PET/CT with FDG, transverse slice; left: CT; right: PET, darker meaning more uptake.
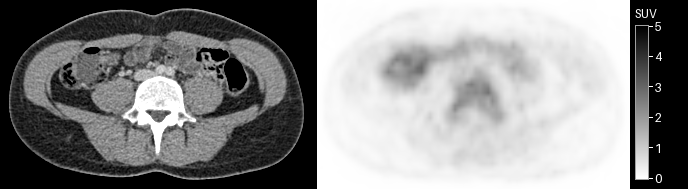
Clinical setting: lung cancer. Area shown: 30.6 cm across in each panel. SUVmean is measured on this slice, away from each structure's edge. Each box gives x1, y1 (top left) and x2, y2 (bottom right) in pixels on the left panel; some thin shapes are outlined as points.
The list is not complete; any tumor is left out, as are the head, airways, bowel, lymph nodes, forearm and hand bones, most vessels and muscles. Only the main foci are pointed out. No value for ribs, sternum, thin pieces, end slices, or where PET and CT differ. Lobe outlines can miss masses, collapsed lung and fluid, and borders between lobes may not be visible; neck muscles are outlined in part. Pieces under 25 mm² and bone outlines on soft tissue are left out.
The slice passes through the abdomen.
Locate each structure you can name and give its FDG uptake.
Structures:
- Left common iliac artery: x1=167 y1=68 x2=174 y2=76
- Right common iliac artery: x1=155 y1=64 x2=164 y2=73
- Left paraspinal muscles: x1=164 y1=123 x2=224 y2=164; mean SUV 0.6
- Right paraspinal muscles: x1=88 y1=121 x2=152 y2=162; mean SUV 0.6
- Left psoas muscle: x1=185 y1=77 x2=220 y2=111; mean SUV 0.7
- Right psoas muscle: x1=93 y1=78 x2=134 y2=110; mean SUV 0.6
- Vertebra: x1=124 y1=77 x2=194 y2=151; mean SUV 2.0